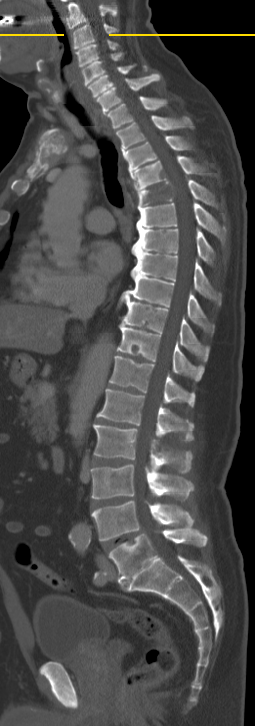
Sagittal CT along the spine; the yellow line, broken over the vertebra, marks the level of the next picture.
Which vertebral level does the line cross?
The slice is at C3.
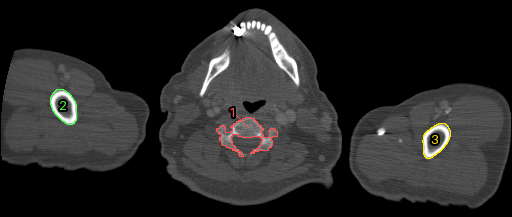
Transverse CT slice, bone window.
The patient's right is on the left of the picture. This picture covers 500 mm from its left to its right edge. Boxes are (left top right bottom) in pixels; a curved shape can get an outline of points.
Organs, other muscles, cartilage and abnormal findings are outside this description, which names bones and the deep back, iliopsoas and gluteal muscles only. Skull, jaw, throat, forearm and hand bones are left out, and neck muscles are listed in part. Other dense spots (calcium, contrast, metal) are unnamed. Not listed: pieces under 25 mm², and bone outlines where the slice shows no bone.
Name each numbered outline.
1: C3 vertebra
2: right humerus
3: left humerus